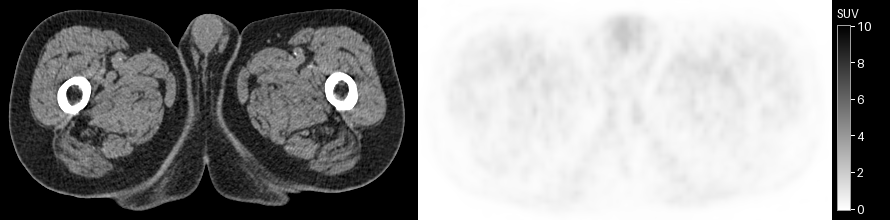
18F-FDG PET/CT, transverse slice; left: CT; right: PET, darker meaning more uptake.
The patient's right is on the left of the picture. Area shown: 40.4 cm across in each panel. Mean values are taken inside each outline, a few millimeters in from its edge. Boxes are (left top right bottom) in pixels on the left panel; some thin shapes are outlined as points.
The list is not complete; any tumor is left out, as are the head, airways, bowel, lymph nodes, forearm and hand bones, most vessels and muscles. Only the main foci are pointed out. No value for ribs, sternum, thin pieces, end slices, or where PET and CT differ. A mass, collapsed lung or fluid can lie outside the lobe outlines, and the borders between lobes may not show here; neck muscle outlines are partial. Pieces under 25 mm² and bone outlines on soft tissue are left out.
Level of the upper thighs, below the pelvic bones.
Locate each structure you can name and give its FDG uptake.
Anatomy and uptake:
Left gluteus maximus: (319 141 352 167); SUVmean 0.4
Right gluteus maximus: (59 141 105 172); SUVmean 0.5
Left femur: (325 72 357 110); SUVmean 0.6
Right femur: (57 76 90 114); SUVmean 0.5